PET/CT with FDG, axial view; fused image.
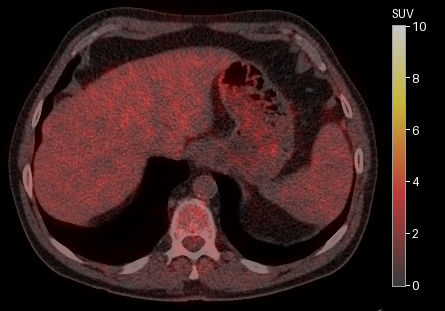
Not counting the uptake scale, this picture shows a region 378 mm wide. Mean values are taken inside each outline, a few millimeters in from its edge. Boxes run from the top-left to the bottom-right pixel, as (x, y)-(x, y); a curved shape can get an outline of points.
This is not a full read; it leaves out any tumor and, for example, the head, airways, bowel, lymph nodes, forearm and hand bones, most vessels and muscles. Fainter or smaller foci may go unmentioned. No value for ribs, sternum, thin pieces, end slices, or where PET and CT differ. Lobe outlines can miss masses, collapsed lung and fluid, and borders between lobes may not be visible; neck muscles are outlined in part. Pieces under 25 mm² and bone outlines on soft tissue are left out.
Level of the lung bases and upper abdomen.
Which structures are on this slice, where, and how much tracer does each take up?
| Structure | Location | Uptake |
|---|---|---|
| liver | (33, 47)-(240, 222) | SUVmean 1.9 |
| left lower lobe | outline (215, 174) (228, 178) (237, 188) (234, 216) (240, 230) (253, 240) (281, 248) (311, 240) (320, 234) (343, 213) (351, 199) (342, 224) (325, 242) (289, 262) (266, 264) (244, 256) (222, 228) (221, 192) | SUVmean 0.1, well below the liver |
| right lower lobe | outline (156, 157) (185, 161) (188, 174) (169, 191) (165, 231) (146, 253) (118, 264) (107, 264) (65, 247) (53, 236) (39, 208) (53, 220) (78, 228) (112, 225) (132, 208) (150, 160) and (36, 95)-(52, 145) and (56, 75)-(69, 88) | SUVmean 0.2, well below the liver |
| right middle lobe | (61, 58)-(78, 77) | - |
| spleen | (259, 123)-(352, 224) | SUVmean 1.6, below the liver |
| stomach | (206, 60)-(294, 185) | SUVmean 1.4, below the liver |
| aorta | (193, 175)-(217, 199) | SUVmean 1.0, below the liver |
| inferior vena cava | (152, 143)-(172, 156) | - |
| left deep back muscles | (199, 260)-(261, 288) | SUVmean 1.0 |
| right deep back muscles | (132, 260)-(188, 287) | SUVmean 1.0 |
| vertebrae (parts of two levels) | (164, 200)-(220, 264) and (190, 266)-(197, 279) | SUVmean 2.1 |
| right ribs | (32, 101)-(41, 127) and (22, 166)-(31, 197) and (52, 240)-(83, 262) and (122, 257)-(148, 273) | - |
| left ribs | (341, 95)-(351, 117) and (355, 149)-(362, 173) and (316, 226)-(346, 254) and (241, 260)-(266, 271) | - |